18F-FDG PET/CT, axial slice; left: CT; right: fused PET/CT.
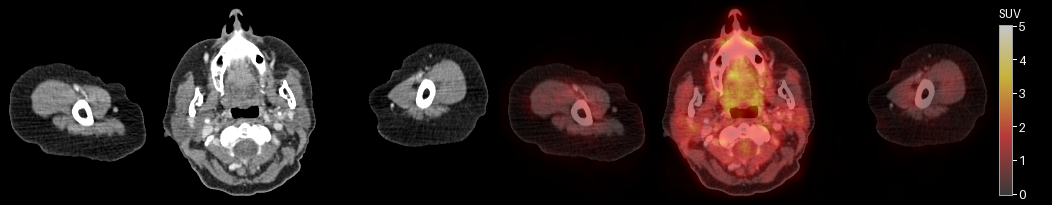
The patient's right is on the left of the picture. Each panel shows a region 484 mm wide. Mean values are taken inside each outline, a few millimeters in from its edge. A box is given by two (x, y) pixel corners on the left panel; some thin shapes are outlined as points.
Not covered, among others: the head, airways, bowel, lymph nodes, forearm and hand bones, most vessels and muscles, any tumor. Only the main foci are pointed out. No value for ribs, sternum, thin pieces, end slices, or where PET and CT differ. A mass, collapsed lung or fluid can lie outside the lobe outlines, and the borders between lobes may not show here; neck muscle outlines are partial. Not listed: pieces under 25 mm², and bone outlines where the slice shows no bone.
Level of the upper cervical spine.
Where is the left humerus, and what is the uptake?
At (416, 79)-(435, 107); mean SUV 0.6.
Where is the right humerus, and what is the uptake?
At (72, 99)-(92, 125); mean SUV 0.8.
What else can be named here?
Cervical vertebrae (parts of two levels): (233, 125)-(262, 144) and (220, 126)-(233, 145) and (260, 126)-(270, 141) and (205, 135)-(213, 144)